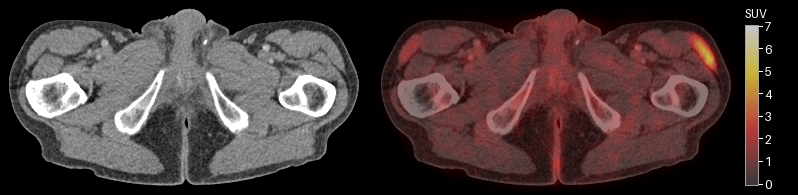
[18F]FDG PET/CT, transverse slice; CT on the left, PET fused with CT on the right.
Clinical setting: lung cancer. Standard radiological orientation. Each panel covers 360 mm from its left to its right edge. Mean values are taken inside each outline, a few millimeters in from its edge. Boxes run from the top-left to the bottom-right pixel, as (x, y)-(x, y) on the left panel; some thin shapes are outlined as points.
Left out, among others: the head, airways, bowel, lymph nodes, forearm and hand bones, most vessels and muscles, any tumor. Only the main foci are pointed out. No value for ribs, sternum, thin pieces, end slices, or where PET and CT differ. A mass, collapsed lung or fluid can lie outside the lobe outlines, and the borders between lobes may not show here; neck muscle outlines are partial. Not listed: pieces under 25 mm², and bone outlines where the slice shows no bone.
Pelvic level.
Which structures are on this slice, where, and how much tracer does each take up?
Left gluteus maximus, (212, 126)-(316, 172), mean SUV 0.8. Right gluteus maximus (53, 124)-(159, 171): mean SUV 0.7. Right iliopsoas muscle: (70, 64)-(85, 77). Left ischiopubic ramus and ischium outline (206, 72) (213, 75) (226, 99) (246, 113) (248, 123) (245, 128) (232, 131) (224, 125) (207, 85): mean SUV 1.2. The right ischiopubic ramus and ischium are at outline (160, 70) (163, 70) (162, 82) (145, 119) (131, 134) (120, 131) (115, 115) (142, 96), mean SUV 1.2. Left femur (280, 75)-(335, 116): mean SUV 0.8. Right femur (26, 73)-(86, 117): mean SUV 0.7.
There is increased uptake outside the named organs at (327, 44)-(340, 63) (SUV up to 5.2 here).